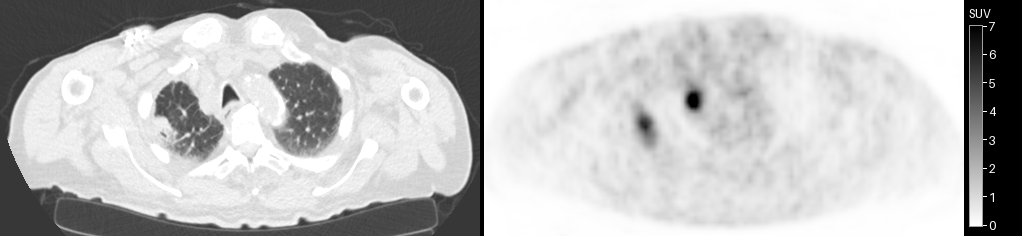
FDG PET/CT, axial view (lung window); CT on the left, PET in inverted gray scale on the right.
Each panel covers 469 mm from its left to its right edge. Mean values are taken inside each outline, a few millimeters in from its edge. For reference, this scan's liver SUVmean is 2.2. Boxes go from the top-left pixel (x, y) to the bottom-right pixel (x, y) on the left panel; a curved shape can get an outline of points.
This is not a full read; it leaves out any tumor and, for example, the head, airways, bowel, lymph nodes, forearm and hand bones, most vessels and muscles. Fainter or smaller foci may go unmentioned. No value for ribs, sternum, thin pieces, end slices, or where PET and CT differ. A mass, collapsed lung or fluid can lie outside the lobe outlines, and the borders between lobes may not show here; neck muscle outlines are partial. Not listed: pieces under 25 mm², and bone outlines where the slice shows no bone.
Thoracic level.
The left upper lobe is at (268, 62) to (341, 155), SUVmean 0.6, well below the liver. Right upper lobe (154, 81) to (223, 161): SUVmean 0.8 outside the focus, well below the liver. Aorta, (245, 79) to (281, 120), SUVmean 1.9, similar to the liver. Left deep back muscles, (257, 169) to (286, 192), SUVmean 1.1. The right deep back muscles are at (219, 169) to (247, 195), SUVmean 0.9. Left clavicle (251, 17) to (284, 45): SUVmean 1.5. Right clavicle (183, 19) to (221, 46): SUVmean 1.3. Left humerus, (401, 78) to (428, 109), SUVmean 0.7. Right humerus, (62, 70) to (92, 103), SUVmean 0.8. Left scapula outline (367, 139) (375, 142) (375, 153) (360, 159) (340, 187) (325, 194) (315, 194) (313, 192) (316, 188) (331, 185) (351, 169): SUVmean 0.5. Right scapula, outline (105, 125) (121, 128) (137, 165) (161, 184) (177, 190) (179, 195) (158, 186) (145, 176) (134, 164) (125, 148) (113, 146) (106, 137) (103, 127), SUVmean 0.6. The vertebrae (parts of three levels) are at (234, 107) to (249, 115) and (232, 115) to (264, 143) and (254, 149) to (284, 172) and outline (233, 150) (243, 155) (246, 160) (234, 163) (233, 168) (226, 175) (217, 177) (216, 170) (225, 162) (230, 161), SUVmean 1.5. The right ribs are at (170, 62) to (187, 72) and (139, 95) to (150, 117) and (151, 146) to (167, 161) and (191, 147) to (230, 174). The left ribs are at (284, 44) to (310, 61) and (331, 69) to (349, 88) and (339, 112) to (350, 138) and outline (272, 147) (293, 158) (335, 156) (335, 160) (327, 168) (314, 171) (294, 165) (293, 162) (286, 164) (271, 153).
There is a focus of increased uptake in the chest, right of the midline, next to the right upper lobe (peak above SUV 7, the top of the scale), at (200, 84) to (218, 112). A focus of increased uptake lies at the edge of the right upper lobe, at (152, 111) to (170, 143); peak SUV 6.1 in this picture.